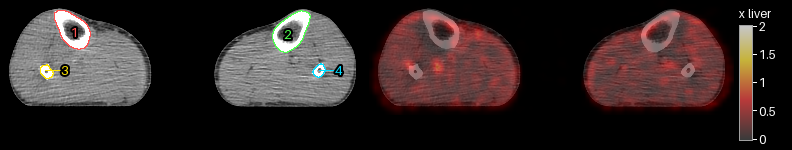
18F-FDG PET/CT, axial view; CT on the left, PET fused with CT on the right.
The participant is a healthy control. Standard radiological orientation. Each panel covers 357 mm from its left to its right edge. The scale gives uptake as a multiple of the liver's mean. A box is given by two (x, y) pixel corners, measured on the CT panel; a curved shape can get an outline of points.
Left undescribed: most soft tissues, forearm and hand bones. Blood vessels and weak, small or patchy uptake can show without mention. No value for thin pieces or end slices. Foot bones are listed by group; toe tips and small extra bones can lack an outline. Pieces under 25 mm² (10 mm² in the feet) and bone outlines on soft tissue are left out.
The slice passes through the lower legs.
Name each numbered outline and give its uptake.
1: right tibia, mean uptake 0.3 times the liver's
2: left tibia, mean uptake 0.2 times the liver's
3: right fibula
4: left fibula